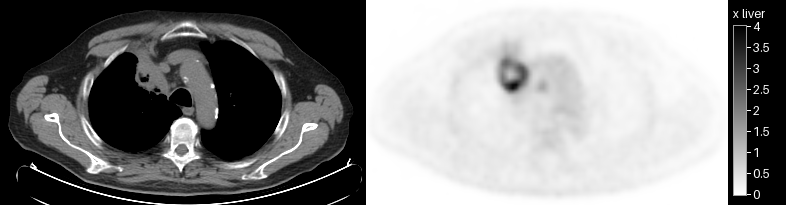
PET/CT with FDG, axial view; left: CT; right: PET, darker meaning more uptake.
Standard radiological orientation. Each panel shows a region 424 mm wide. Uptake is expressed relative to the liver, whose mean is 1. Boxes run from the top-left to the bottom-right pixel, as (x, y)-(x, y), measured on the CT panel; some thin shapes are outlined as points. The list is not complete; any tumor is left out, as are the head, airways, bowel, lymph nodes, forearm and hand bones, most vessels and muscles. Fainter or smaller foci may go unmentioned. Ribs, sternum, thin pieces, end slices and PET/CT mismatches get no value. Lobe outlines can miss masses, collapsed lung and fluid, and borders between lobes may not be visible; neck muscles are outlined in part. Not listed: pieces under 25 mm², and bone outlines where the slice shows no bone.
The slice passes through the chest.
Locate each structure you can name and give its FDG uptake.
| Structure | Location | Uptake |
|---|---|---|
| left upper lobe | (202, 43)-(280, 158) | mean uptake 0.2 times the liver's |
| right upper lobe | (89, 53)-(180, 150) | mean uptake 0.3 times the liver's |
| aorta | (180, 61)-(214, 125) | mean uptake 0.8 times the liver's |
| left deep back muscles | (185, 161)-(211, 179) | mean uptake 0.4 times the liver's |
| right deep back muscles | (148, 159)-(176, 177) | mean uptake 0.4 times the liver's |
| left scapula | outline (306, 123) (314, 123) (316, 127) (305, 131) (294, 149) (268, 163) (264, 169) (265, 176) (243, 177) (295, 146) (302, 127) | - |
| right scapula | outline (52, 113) (57, 114) (60, 130) (71, 144) (101, 158) (110, 166) (89, 172) (88, 155) (64, 140) (58, 125) (45, 118) | - |
| sternum | (165, 22)-(203, 37) | - |
| vertebrae (parts of two levels) | (178, 119)-(193, 126) and (163, 123)-(200, 169) | - |
| right ribs | (104, 48)-(124, 66) and (84, 77)-(92, 96) and (83, 118)-(100, 146) | - |
| left ribs | (233, 39)-(254, 54) and (275, 73)-(285, 93) and (275, 113)-(288, 136) and (195, 140)-(198, 146) and (232, 163)-(250, 167) | - |
A focus of increased uptake lies in the chest, right of the midline, next to the right upper lobe, at (133, 55)-(163, 93); peak uptake 3.9 times the liver's mean.